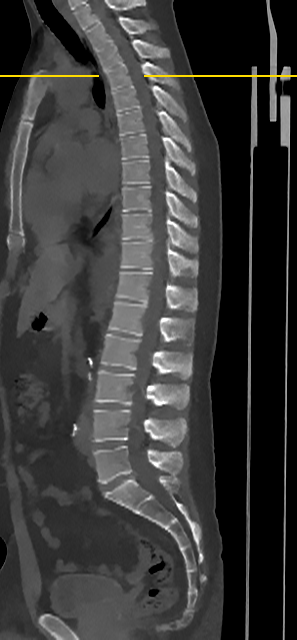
Sagittal CT along the spine; the yellow line, broken over the vertebra, marks the level of the next picture.
The slice is at T4.
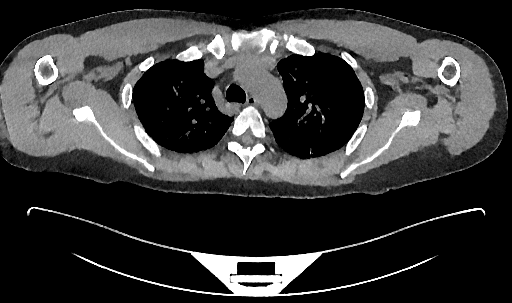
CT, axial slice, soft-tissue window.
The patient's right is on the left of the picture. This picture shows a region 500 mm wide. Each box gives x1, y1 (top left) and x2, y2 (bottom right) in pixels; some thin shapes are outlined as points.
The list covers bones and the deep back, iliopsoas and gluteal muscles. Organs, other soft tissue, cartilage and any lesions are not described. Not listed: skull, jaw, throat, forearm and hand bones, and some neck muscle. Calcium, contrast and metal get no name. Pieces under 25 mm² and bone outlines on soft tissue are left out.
Labeled structures:
- T4 vertebra: x1=232 y1=108 x2=264 y2=138 and outline 227,145 237,146 245,151 251,151 253,148 264,148 264,150 251,160 242,176 244,165 241,159 227,148
- Part of T5: x1=255 y1=143 x2=263 y2=148 and x1=229 y1=142 x2=238 y2=147
- Left 1st rib: x1=286 y1=36 x2=313 y2=55
- Left 2nd rib: x1=341 y1=51 x2=356 y2=65
- Left 3rd rib: x1=365 y1=87 x2=373 y2=106
- Left 4th rib: x1=348 y1=123 x2=367 y2=153
- Right 1st rib: x1=177 y1=45 x2=205 y2=60
- Right 2nd rib: x1=140 y1=57 x2=154 y2=68
- Right 3rd rib: x1=121 y1=83 x2=131 y2=106
- Right 4th rib: x1=134 y1=123 x2=157 y2=154
- Sternum: x1=228 y1=29 x2=271 y2=50
- Right clavicle: x1=207 y1=36 x2=225 y2=55
- Left humerus: x1=439 y1=57 x2=460 y2=84
- Right humerus: x1=34 y1=56 x2=57 y2=84
- Left scapula: outline 416,111 420,113 417,125 402,128 380,155 342,176 351,166 364,162 380,151 390,141 404,114
- Right scapula: outline 80,108 91,109 95,121 106,136 132,156 145,160 152,166 152,170 142,162 121,153 91,122 78,121 73,111
- Left deep back muscles: x1=251 y1=157 x2=283 y2=177
- Right deep back muscles: x1=208 y1=154 x2=240 y2=174